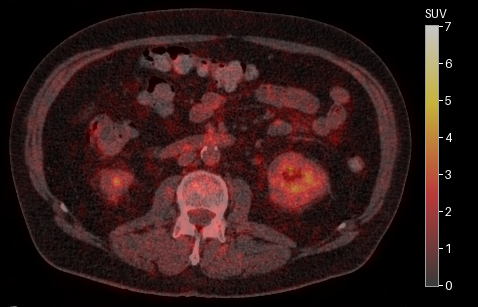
[18F]FDG PET/CT, axial slice; fused image.
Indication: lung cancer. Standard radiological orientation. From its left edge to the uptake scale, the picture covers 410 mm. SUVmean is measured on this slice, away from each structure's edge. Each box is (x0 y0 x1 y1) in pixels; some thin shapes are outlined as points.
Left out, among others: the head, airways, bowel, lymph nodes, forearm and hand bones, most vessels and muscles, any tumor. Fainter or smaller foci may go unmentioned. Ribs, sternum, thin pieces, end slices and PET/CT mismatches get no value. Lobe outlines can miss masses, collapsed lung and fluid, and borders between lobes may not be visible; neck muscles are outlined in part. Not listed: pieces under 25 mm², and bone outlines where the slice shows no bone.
The slice passes through the abdomen.
Left kidney, (267 151 328 206), mean SUV 2.3. Right kidney (99 170 132 196): mean SUV 2.0. The aorta is at (201 147 220 164), mean SUV 1.4. IVC at (178 151 195 164). Left paraspinal muscles, (204 233 285 277), mean SUV 0.8. The right paraspinal muscles are at (115 228 188 270), mean SUV 0.9. The left psoas muscle is at (229 179 249 220), mean SUV 0.7. The right psoas muscle is at (153 177 175 216), mean SUV 0.8. The vertebrae (parts of two levels) are at (173 171 226 241) and (184 224 194 233) and (204 225 215 237) and (190 241 198 264), mean SUV 1.6.